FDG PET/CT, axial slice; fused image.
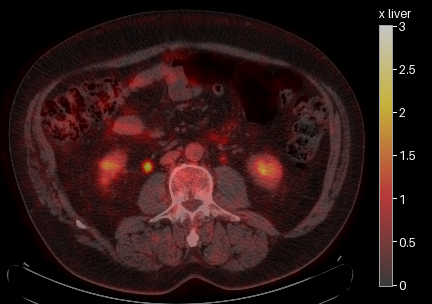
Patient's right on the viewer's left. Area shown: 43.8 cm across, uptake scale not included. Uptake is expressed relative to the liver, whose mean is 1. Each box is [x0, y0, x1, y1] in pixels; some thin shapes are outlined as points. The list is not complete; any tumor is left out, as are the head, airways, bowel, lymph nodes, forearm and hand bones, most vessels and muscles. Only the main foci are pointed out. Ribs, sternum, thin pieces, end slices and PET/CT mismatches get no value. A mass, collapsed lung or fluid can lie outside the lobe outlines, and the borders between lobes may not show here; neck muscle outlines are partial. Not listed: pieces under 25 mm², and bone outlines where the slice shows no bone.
The slice passes through the abdomen.
[{"structure": "left kidney", "location": "[248, 154, 281, 188]", "uptake": "about 1.2 x liver"}, {"structure": "right kidney", "location": "[100, 151, 126, 182]", "uptake": "about 1.4 x liver"}, {"structure": "aorta", "location": "[186, 143, 202, 160]", "uptake": "about 0.8 x liver"}, {"structure": "IVC", "location": "[160, 151, 179, 164]"}, {"structure": "left paraspinal muscles", "location": "[200, 220, 264, 267]", "uptake": "about 0.3 x liver"}, {"structure": "right paraspinal muscles", "location": "[120, 224, 184, 267]", "uptake": "about 0.3 x liver"}, {"structure": "left psoas muscle", "location": "[216, 168, 246, 208]", "uptake": "about 0.3 x liver"}, {"structure": "right psoas muscle", "location": "[141, 175, 165, 212]", "uptake": "about 0.3 x liver"}, {"structure": "vertebrae (parts of two levels)", "location": "[150, 165, 238, 222] and [187, 230, 197, 245]", "uptake": "about 0.8 x liver"}, {"structure": "right rib", "location": "[77, 221, 85, 228]"}]
There is also increased uptake at [145, 164, 149, 170] (up to 2.6 x liver), outside the named organs.